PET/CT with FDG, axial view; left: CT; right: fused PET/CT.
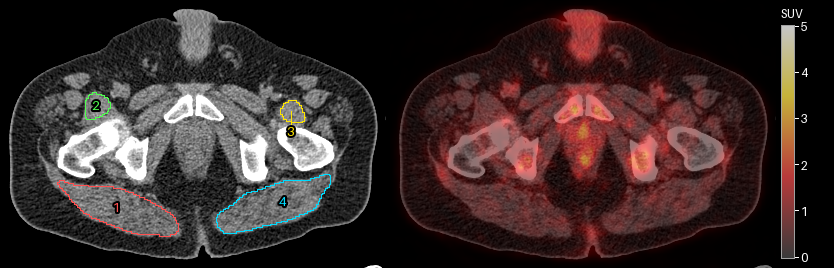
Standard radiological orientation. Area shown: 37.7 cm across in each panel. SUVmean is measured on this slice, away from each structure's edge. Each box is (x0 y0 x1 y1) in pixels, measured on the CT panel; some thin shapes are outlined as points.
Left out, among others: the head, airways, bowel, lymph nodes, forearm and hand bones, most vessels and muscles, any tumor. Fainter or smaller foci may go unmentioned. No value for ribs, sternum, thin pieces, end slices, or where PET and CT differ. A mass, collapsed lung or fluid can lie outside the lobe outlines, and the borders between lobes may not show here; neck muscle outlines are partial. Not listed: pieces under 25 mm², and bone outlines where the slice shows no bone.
The slice passes through the pelvis.
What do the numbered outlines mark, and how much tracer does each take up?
1: right gluteus maximus, SUVmean about 0.6
2: right iliopsoas, SUVmean about 0.6
3: left iliopsoas, SUVmean about 0.8
4: left gluteus maximus, SUVmean about 0.6
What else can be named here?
Right femoral vein: (122 88 128 93)
Left ischium: (240 140 267 181); SUVmean about 1.9
Left pubic bone: (196 92 222 121); SUVmean about 1.9
Right acetabulum and ischium: (117 138 147 179); SUVmean about 1.4
Right pubic bone: (165 94 192 122); SUVmean about 2.0
Left femur: (276 126 333 170); SUVmean about 0.5
Right femur: (58 118 130 177); SUVmean about 0.6